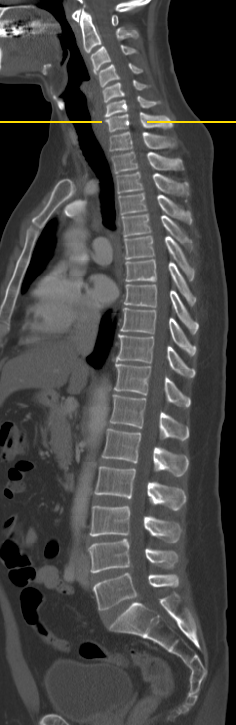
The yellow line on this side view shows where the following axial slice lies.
The slice is at C7.
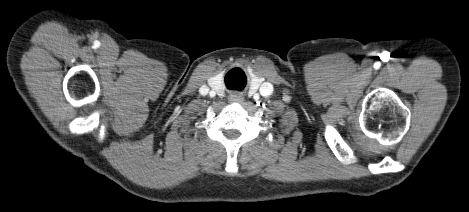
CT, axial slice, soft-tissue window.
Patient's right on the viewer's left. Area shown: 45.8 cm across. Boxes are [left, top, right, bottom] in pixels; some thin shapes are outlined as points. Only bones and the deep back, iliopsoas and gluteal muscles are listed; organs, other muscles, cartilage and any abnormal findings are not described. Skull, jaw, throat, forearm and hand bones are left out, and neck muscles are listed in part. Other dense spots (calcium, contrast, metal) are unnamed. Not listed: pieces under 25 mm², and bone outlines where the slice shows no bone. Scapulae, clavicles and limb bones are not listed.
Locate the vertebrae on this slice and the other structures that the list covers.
The C7 vertebra is at outline 234,104 261,124 267,121 271,126 260,129 256,137 240,144 236,153 236,171 228,171 226,147 219,140 212,139 203,126 195,124 208,117 208,110 217,116. Part of T1: [268, 133, 271, 140]. Left deep back muscles (part) at [240, 143, 271, 171]. Right deep back muscles (part): [189, 140, 223, 166].